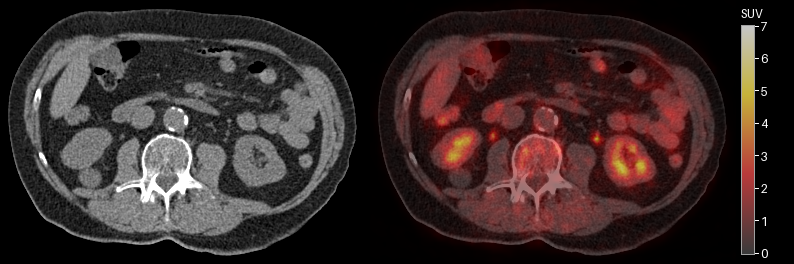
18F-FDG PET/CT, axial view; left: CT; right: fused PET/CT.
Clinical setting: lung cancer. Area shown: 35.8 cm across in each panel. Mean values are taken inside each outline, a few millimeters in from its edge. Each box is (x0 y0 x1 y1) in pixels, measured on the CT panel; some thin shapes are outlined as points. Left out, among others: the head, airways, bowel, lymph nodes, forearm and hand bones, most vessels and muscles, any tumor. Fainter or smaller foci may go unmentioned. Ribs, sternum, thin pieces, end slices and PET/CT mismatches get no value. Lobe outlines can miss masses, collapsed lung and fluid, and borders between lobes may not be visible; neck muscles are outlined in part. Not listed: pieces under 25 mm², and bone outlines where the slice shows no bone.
The slice passes through the abdomen.
| Structure | Location | Uptake |
|---|---|---|
| gallbladder | (94 54 102 60) | - |
| left kidney | (233 135 286 185) | mean SUV 2.9 |
| right kidney | (62 127 112 183) | mean SUV 2.9 |
| liver | (49 52 90 117) | mean SUV 1.5 |
| aorta | (163 107 187 130) | mean SUV 1.2 |
| IVC | (131 106 155 128) | mean SUV 1.0 |
| left paraspinal muscles | (173 194 236 233) | mean SUV 1.0 |
| right paraspinal muscles | (93 191 162 230) | mean SUV 1.0 |
| left psoas muscle | (197 143 222 182) | mean SUV 0.8 |
| right psoas muscle | (117 140 138 179) | mean SUV 0.6 |
| vertebra | outline 162,134 181,138 187,143 192,154 187,173 201,184 186,186 184,193 173,191 169,195 167,210 165,197 153,188 145,200 140,199 142,189 136,185 117,191 123,183 143,176 145,146 | mean SUV 1.9 |
| right ribs | (34 89 39 106) and (39 152 45 163) | - |
On PET there is increased uptake at (244 160 256 173) and (267 161 274 171), in or next to the left kidney (highest among them: SUV up to 5.4 here). On PET there is increased uptake at (79 152 88 159) and (85 138 98 147), in or next to the right kidney (brightest of these: SUV up to 5.0 here).